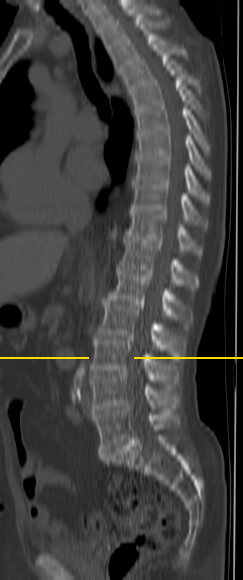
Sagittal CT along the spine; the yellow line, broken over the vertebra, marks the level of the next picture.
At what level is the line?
Level: L3.
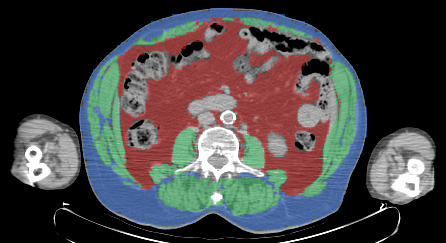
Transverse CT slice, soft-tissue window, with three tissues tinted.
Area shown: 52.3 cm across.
Tissue areas on this L3 slice:
Red: visceral fat, 222 cm²
Green: skeletal muscle, 156 cm²
Blue: subcutaneous fat, 154 cm²